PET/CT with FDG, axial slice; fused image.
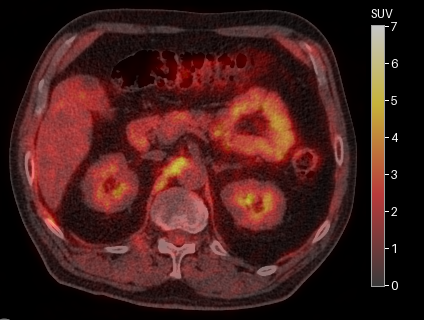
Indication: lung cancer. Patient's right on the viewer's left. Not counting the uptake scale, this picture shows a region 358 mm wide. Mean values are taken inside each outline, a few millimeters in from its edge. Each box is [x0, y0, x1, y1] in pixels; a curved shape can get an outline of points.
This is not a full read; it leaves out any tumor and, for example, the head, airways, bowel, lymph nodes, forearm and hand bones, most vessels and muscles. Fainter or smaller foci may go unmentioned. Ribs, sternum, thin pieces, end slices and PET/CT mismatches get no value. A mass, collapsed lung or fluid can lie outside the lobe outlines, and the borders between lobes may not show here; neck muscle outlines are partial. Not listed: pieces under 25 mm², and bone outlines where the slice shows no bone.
The slice passes through the abdomen.
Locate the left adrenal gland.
At [211, 163, 240, 173].
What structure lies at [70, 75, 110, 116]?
Gallbladder, SUVmean 2.1.
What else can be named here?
Pancreas: [151, 109, 220, 138]; SUVmean 2.2
Liver: [36, 79, 92, 208]; SUVmean 1.9
Right ribs: [25, 151, 33, 184] and [44, 219, 63, 238] and [105, 246, 126, 252]
Inferior vena cava: [145, 149, 164, 161]
Right deep back muscles: [78, 249, 167, 285]; SUVmean 1.1
Left deep back muscles: [184, 254, 257, 295]; SUVmean 0.9
Left ribs: [335, 136, 343, 164] and [313, 220, 329, 241] and [210, 240, 227, 255] and [258, 265, 277, 275]
Portal and splenic vein: [159, 126, 206, 144]
Left kidney: [221, 179, 286, 230]; SUVmean 2.3
Vertebrae (parts of two levels): [156, 201, 207, 232] and [157, 239, 164, 247] and [160, 244, 193, 278]; SUVmean 1.2
Aorta: [178, 162, 206, 188]; SUVmean 1.8
Right kidney: [81, 152, 138, 211]; SUVmean 2.1
Increased uptake in or close to the left kidney lies at [243, 195, 252, 204] and [265, 196, 269, 209]; highest among them: peak SUV 5.1 in this picture.
There is increased uptake outside the named organs at [273, 115, 282, 131] (peak SUV 4.4 in this picture). Uptake is also increased at [165, 158, 185, 173] (peak SUV 5.2 in this picture).